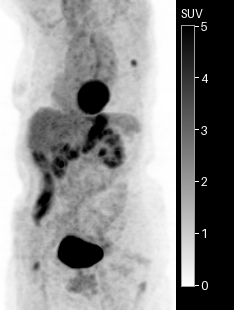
FDG PET of the trunk, maximum intensity projection, seen from 45° left of the front (left anterior oblique), shoulders to thighs, in inverted gray scale.
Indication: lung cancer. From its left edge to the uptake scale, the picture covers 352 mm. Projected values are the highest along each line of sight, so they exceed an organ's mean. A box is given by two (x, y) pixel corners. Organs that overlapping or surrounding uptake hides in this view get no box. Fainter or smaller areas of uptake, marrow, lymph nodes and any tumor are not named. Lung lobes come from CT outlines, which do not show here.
Visible uptake, head to foot:
Heart: (49, 65)-(109, 117); peak above the display maximum of SUV 5
Liver: (23, 108)-(98, 171); around SUV 3.0 as projected
Spleen: (99, 111)-(139, 141); around SUV 2.1 as projected
Stomach with its contents: (62, 111)-(115, 171); peak above the display maximum of SUV 5
Left kidney: (89, 122)-(124, 172); peak above the display maximum of SUV 5
Right kidney: (41, 141)-(72, 187); peak above the display maximum of SUV 5
Bladder: (55, 234)-(105, 273); peak above the display maximum of SUV 5
Focal uptake over the gallbladder, at (39, 154)-(45, 161): SUV up to 4.7 here.
Further areas of uptake project over the abdomen or pelvis at (34, 189)-(52, 219); peak above the display maximum of SUV 5.